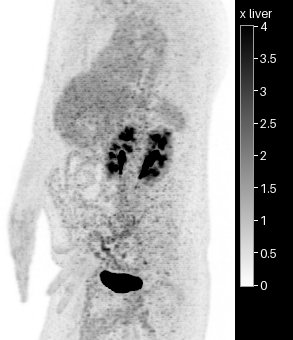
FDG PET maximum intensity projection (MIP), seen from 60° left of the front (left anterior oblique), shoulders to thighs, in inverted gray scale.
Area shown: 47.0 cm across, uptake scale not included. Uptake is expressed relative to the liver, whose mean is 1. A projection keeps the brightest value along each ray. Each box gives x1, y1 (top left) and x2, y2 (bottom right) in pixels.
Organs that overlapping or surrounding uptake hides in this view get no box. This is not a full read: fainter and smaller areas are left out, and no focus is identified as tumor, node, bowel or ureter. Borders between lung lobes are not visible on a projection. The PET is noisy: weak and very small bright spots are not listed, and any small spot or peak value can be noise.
[{"structure": "heart", "location": "x1=83 y1=40 x2=144 y2=92", "uptake": "peak uptake 2.3 times the liver's mean"}, {"structure": "liver", "location": "x1=47 y1=67 x2=145 y2=153", "uptake": "projected value about 1.6 x the liver's mean"}, {"structure": "spleen", "location": "x1=146 y1=91 x2=189 y2=138", "uptake": "projected value about 1.3 x the liver's mean"}, {"structure": "right kidney", "location": "x1=100 y1=119 x2=141 y2=182", "uptake": "peak above 4 times the liver's mean, the top of the scale"}, {"structure": "left kidney", "location": "x1=128 y1=125 x2=176 y2=189", "uptake": "peak above 4 times the liver's mean, the top of the scale"}, {"structure": "urinary bladder", "location": "x1=96 y1=269 x2=143 y2=295", "uptake": "peak above 4 times the liver's mean, the top of the scale"}]
Further areas of uptake project over the abdomen or pelvis at x1=99 y1=236 x2=114 y2=258 and x1=120 y1=228 x2=130 y2=237; brightest of these: peak uptake 3.8 times the liver's mean.